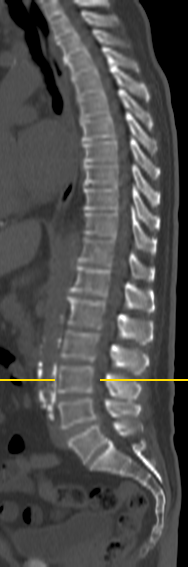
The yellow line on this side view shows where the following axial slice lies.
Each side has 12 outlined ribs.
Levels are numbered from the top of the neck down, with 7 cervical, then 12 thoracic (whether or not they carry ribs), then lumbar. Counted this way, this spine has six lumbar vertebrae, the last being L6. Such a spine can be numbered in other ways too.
The line runs through the body of L4.
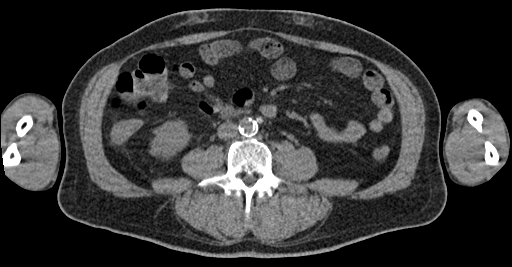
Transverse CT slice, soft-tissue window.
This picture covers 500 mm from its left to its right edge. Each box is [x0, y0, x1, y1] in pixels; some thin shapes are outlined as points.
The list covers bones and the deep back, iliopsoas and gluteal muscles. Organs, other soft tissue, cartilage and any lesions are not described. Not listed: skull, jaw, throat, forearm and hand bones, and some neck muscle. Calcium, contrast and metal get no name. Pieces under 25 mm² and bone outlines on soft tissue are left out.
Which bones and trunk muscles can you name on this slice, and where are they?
On this slice:
L4: outline 251,139 270,151 270,170 279,183 276,187 269,187 270,192 255,189 251,194 250,209 246,212 246,193 240,187 231,187 228,193 216,183 200,184 227,173 231,145
Left paraspinal muscles: [254, 188, 325, 240]
Right paraspinal muscles: [177, 188, 243, 238]
Left psoas muscle: [275, 142, 314, 178]
Right psoas muscle: [181, 145, 223, 177]